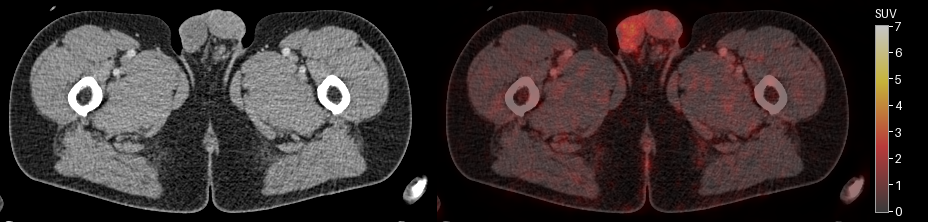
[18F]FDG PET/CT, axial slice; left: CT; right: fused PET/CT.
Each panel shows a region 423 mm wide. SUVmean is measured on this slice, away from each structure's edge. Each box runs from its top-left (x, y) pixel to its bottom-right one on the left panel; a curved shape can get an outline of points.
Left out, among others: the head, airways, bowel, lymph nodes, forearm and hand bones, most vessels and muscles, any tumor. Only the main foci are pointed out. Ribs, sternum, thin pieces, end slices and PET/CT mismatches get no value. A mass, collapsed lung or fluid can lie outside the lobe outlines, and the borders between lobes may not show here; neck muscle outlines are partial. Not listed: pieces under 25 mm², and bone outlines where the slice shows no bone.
Upper thighs.
Structures:
Left gluteus maximus: (269, 126) to (359, 189); SUVmean 0.4
Right gluteus maximus: (59, 132) to (155, 192); SUVmean 0.5
Left femur: (318, 75) to (349, 113); SUVmean 0.7
Right femur: (68, 76) to (101, 115); SUVmean 0.7